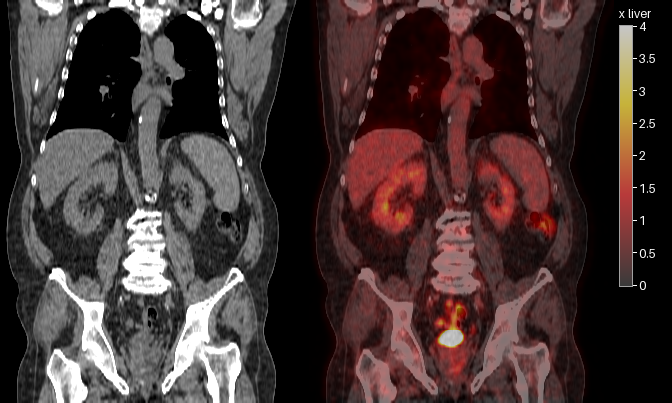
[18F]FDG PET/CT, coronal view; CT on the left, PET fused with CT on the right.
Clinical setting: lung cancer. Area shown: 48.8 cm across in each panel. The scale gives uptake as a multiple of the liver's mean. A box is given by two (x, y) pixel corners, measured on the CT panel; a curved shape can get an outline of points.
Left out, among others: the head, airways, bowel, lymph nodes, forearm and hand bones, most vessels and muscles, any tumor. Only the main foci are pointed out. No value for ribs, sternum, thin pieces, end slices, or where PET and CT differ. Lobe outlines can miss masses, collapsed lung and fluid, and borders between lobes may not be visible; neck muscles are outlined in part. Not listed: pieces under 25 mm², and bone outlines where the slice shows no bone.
The plane lies in the back part of the trunk.
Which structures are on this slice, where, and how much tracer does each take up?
Anatomy and uptake:
Right adrenal gland: (111, 147)-(116, 152)
Urinary bladder: (130, 334)-(152, 346); peak over 4 x liver, where the scale ends
Left kidney: (169, 162)-(205, 227); mean uptake 1.2 times the liver's
Right kidney: (64, 162)-(117, 233); mean uptake 1.4 times the liver's
Liver: (38, 128)-(113, 208); here 1.0 times the whole liver's mean
Left lower lobe: (161, 91)-(227, 140); mean uptake 0.3 times the liver's
Right lower lobe: (48, 62)-(140, 140); mean uptake 0.3 times the liver's
Left upper lobe: (165, 16)-(217, 99); mean uptake 0.2 times the liver's
Right upper lobe: (70, 9)-(140, 71); mean uptake 0.2 times the liver's
Spleen: (181, 134)-(239, 211); mean uptake 0.8 times the liver's
Aorta: (139, 97)-(160, 190) and (154, 37)-(173, 65); mean uptake 0.7 times the liver's
Pulmonary artery: (166, 62)-(182, 77); mean uptake 0.7 times the liver's
Left gluteus medius: (222, 284)-(252, 343); mean uptake 0.3 times the liver's
Right gluteus medius: (36, 281)-(69, 355); mean uptake 0.4 times the liver's
Left gluteus minimus: (208, 300)-(222, 340)
Right gluteus minimus: (62, 306)-(83, 349); mean uptake 0.4 times the liver's
Left iliopsoas: outline (167, 219) (173, 230) (184, 237) (190, 250) (193, 280) (209, 281) (210, 278) (225, 278) (223, 286) (219, 286) (218, 290) (211, 293) (206, 299) (202, 299) (201, 302) (196, 302) (195, 305) (186, 305) (182, 287) (172, 271) (166, 236); mean uptake 0.3 times the liver's
Right iliopsoas: outline (115, 222) (119, 222) (121, 225) (124, 234) (124, 249) (118, 262) (116, 274) (107, 287) (104, 296) (102, 299) (98, 299) (97, 302) (90, 302) (89, 299) (83, 299) (82, 296) (78, 296) (73, 287) (70, 286) (69, 281) (78, 281) (79, 278) (90, 278) (91, 281) (100, 280) (98, 259) (106, 237) (109, 236); mean uptake 0.4 times the liver's
Left ilium, acetabulum and ischium: outline (232, 269) (238, 269) (242, 275) (242, 280) (238, 280) (234, 286) (230, 287) (230, 290) (227, 290) (216, 300) (210, 309) (207, 319) (208, 340) (206, 343) (193, 344) (190, 365) (184, 368) (181, 374) (177, 375) (169, 390) (163, 393) (161, 384) (166, 375) (170, 375) (174, 371) (174, 356) (185, 327) (189, 306) (193, 306) (194, 303) (202, 303) (203, 300) (207, 300) (208, 297) (212, 297) (213, 294) (220, 291); mean uptake 0.4 times the liver's
Right ilium, acetabulum and ischium: outline (53, 269) (61, 269) (66, 283) (78, 297) (83, 297) (84, 300) (89, 300) (90, 303) (102, 303) (100, 327) (110, 347) (117, 377) (127, 384) (127, 393) (121, 393) (113, 381) (109, 380) (101, 369) (95, 365) (91, 353) (83, 349) (81, 337) (84, 330) (84, 312) (81, 306) (65, 293) (63, 287) (53, 277) (49, 277); mean uptake 0.6 times the liver's
Sacrum: (125, 284)-(164, 293)
Left clavicle: (202, 0)-(217, 15)
Left femur: (188, 337)-(240, 402); mean uptake 0.4 times the liver's
Right femur: (47, 350)-(86, 402) and (83, 347)-(96, 361); mean uptake 0.5 times the liver's
Left humerus: (231, 0)-(261, 27); mean uptake 0.4 times the liver's
Right humerus: (35, 0)-(62, 8); mean uptake 0.4 times the liver's
Left scapula: (215, 6)-(222, 18)
Right scapula: (48, 9)-(59, 15) and (75, 0)-(81, 5) and (35, 84)-(36, 90)
Vertebrae (parts of 7 levels): (136, 0)-(143, 2) and (158, 0)-(177, 5) and (138, 3)-(160, 24) and (141, 25)-(157, 33) and (134, 212)-(148, 218) and (132, 222)-(160, 240) and (133, 244)-(162, 261) and (129, 266)-(162, 280); mean uptake 0.6 times the liver's
Right ribs: (109, 0)-(133, 8) and (87, 9)-(94, 18) and (76, 25)-(81, 30) and (70, 37)-(76, 43) and (66, 50)-(71, 61) and (62, 69)-(67, 80) and (58, 87)-(63, 99) and (50, 112)-(55, 124) and (40, 141)-(44, 152) and (32, 175)-(34, 183)
Left ribs: (161, 6)-(168, 15) and (188, 12)-(200, 21) and (207, 28)-(214, 33) and (216, 44)-(220, 49) and (218, 59)-(222, 68) and (218, 78)-(223, 86) and (219, 97)-(224, 105) and (222, 116)-(228, 127) and (229, 137)-(235, 146) and (238, 156)-(241, 165) and (245, 184)-(248, 193)
On PET there is increased uptake at (129, 312)-(154, 346), in or next to the urinary bladder (peak over 4 x liver, where the scale ends). Increased uptake in or close to the right kidney lies at (74, 203)-(78, 208) and (88, 212)-(93, 218); highest among them: peak uptake 2.4 times the liver's mean.
There is increased uptake at (147, 303)-(151, 311) and (129, 322)-(134, 324) (brightest of these: peak uptake 2.7 times the liver's mean).